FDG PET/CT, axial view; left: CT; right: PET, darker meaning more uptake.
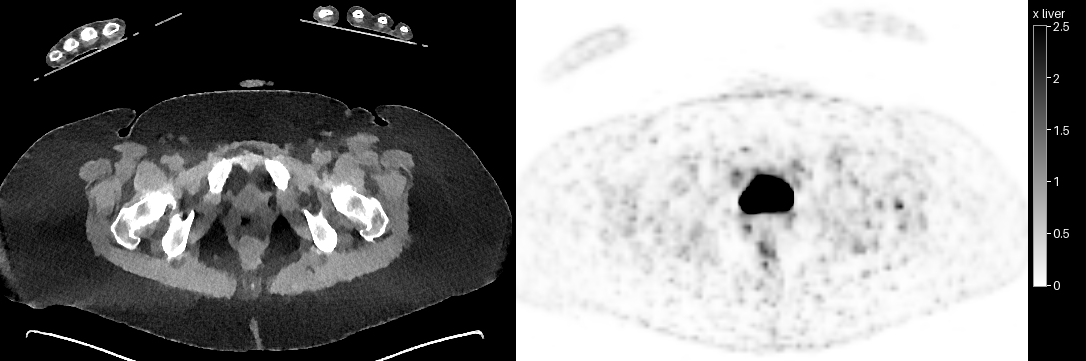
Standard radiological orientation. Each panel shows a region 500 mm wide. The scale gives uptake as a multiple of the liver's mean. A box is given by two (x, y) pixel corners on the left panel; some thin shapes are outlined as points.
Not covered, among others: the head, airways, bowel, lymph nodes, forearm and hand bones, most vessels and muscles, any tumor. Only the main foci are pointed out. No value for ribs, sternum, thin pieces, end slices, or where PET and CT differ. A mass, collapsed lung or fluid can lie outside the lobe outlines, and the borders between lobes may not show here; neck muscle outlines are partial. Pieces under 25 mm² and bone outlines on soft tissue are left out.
The slice passes through the pelvis.
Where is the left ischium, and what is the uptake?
At (304, 210)-(337, 253); about 0.4 x liver.
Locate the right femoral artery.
At (161, 155)-(170, 162).
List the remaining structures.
Left iliopsoas muscle: (334, 154)-(365, 187); about 0.2 x liver
Right gluteus medius: (97, 201)-(110, 223)
Left femoral vein: (312, 152)-(322, 165)
Right femur: (110, 191)-(172, 248); about 0.3 x liver
Bladder: (236, 183)-(268, 201); peak above the display maximum of 2.5 x liver
Right ischium: (161, 213)-(192, 258); about 0.5 x liver
Left pubis: (250, 154)-(289, 190); about 0.9 x liver
Right pubis: (209, 156)-(243, 195); about 1.0 x liver
Right femoral vein: (171, 155)-(182, 168)
Right iliopsoas muscle: (135, 161)-(162, 187); about 0.1 x liver
Left femoral artery: (324, 152)-(330, 159)
Left gluteus maximus: outline (397, 229) (404, 234) (404, 240) (397, 253) (384, 264) (316, 290) (281, 294) (274, 288) (274, 278) (297, 261) (322, 260) (356, 251) (384, 240); about 0.2 x liver
Right gluteus maximus: outline (97, 238) (120, 251) (136, 252) (166, 263) (191, 263) (210, 269) (231, 281) (230, 293) (204, 294) (135, 273) (104, 256) (98, 250); about 0.2 x liver
Left femur: (328, 183)-(389, 239); about 0.3 x liver
Increased uptake in or close to the bladder lies at (223, 174)-(277, 213); peak above the display maximum of 2.5 x liver. The bladder's area of uptake on PET is larger than its outline on the CT.